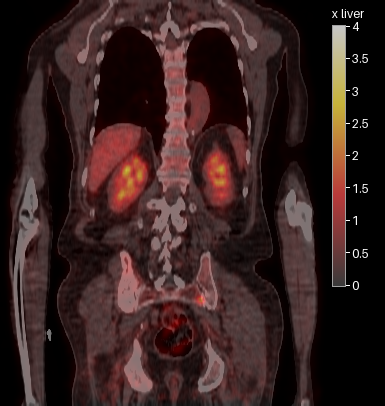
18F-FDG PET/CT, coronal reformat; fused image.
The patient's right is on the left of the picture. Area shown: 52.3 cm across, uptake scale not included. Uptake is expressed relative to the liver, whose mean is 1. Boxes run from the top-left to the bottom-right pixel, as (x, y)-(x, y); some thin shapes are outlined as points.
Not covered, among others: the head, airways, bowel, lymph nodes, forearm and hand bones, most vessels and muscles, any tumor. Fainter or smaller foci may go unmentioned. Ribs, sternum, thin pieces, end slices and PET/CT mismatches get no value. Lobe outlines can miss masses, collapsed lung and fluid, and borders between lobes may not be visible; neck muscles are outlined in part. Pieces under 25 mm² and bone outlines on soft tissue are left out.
The plane lies in the back part of the trunk.
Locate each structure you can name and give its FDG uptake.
Outlined structures:
- Left kidney: (201, 150)-(233, 205); mean uptake 1.5 times the liver's
- Right kidney: (107, 156)-(148, 211); mean uptake 1.6 times the liver's
- Liver: (87, 125)-(140, 193); here 1.0 times the whole liver's mean
- Left lower lobe: (187, 28)-(246, 130); mean uptake 0.2 times the liver's
- Right lower lobe: (95, 31)-(165, 152); mean uptake 0.2 times the liver's
- Right upper lobe: (113, 28)-(133, 36)
- Spleen: (227, 125)-(244, 171); mean uptake 0.5 times the liver's
- Aorta: (187, 81)-(209, 133); mean uptake 0.6 times the liver's
- Left deep back muscles: (174, 219)-(212, 271) and (172, 6)-(193, 27); mean uptake 0.2 times the liver's
- Right deep back muscles: (135, 247)-(155, 274) and (144, 6)-(165, 27); mean uptake 0.3 times the liver's
- Left gluteus maximus: (224, 272)-(265, 405); mean uptake 0.2 times the liver's
- Right gluteus maximus: (80, 278)-(113, 355); mean uptake 0.3 times the liver's
- Left gluteus medius: (213, 262)-(221, 271)
- Right gluteus medius: (108, 256)-(121, 293); mean uptake 0.3 times the liver's
- Left psoas: (189, 181)-(200, 202)
- Right psoas: (143, 178)-(157, 202); mean uptake 0.2 times the liver's
- Left hip bone: (198, 340)-(223, 393); mean uptake 0.3 times the liver's
- Left ilium: (196, 253)-(217, 308); mean uptake 0.5 times the liver's
- Right ilium: (118, 253)-(136, 311); mean uptake 0.6 times the liver's
- Right hip bone: (124, 340)-(152, 393); mean uptake 0.5 times the liver's
- Sacrum: (134, 275)-(203, 308); mean uptake 0.6 times the liver's
- Left humerus: (285, 191)-(297, 218); mean uptake 0.1 times the liver's
- Right humerus: (19, 178)-(38, 230); mean uptake 0.1 times the liver's
- Left scapula: outline (218, 0) (221, 0) (222, 3) (228, 3) (229, 6) (234, 6) (234, 11) (237, 12) (237, 15) (241, 19) (245, 33) (249, 37) (253, 37) (255, 41) (255, 49) (250, 49) (248, 46) (246, 37) (243, 36) (240, 22) (234, 15) (234, 12) (229, 11) (228, 8) (224, 8)
- Right scapula: outline (109, 0) (114, 0) (114, 2) (106, 12) (105, 18) (102, 21) (98, 21) (90, 31) (88, 52) (85, 61) (79, 61) (78, 53) (81, 50) (85, 50) (87, 46) (89, 28) (109, 8)
- Vertebrae (parts of 15 levels): (166, 12)-(169, 21) and (145, 19)-(149, 21) and (160, 22)-(177, 30) and (154, 28)-(166, 40) and (172, 28)-(187, 36) and (164, 47)-(184, 65) and (164, 66)-(185, 83) and (165, 84)-(185, 99) and (167, 100)-(184, 115) and (166, 116)-(184, 133) and (162, 134)-(188, 152) and (159, 153)-(190, 174) and (159, 178)-(188, 193) and (147, 197)-(184, 227) and (189, 203)-(195, 211) and (137, 219)-(142, 227) and (153, 219)-(158, 227) and (183, 219)-(185, 227) and outline (166, 225) (168, 225) (168, 230) (171, 239) (176, 240) (175, 246) (172, 246) (171, 239) (161, 239) (161, 237) (165, 233) and (156, 237)-(159, 246) and (151, 237)-(155, 249) and (176, 237)-(179, 246) and (159, 244)-(169, 261) and (163, 259)-(171, 271); mean uptake 0.7 times the liver's
- Right ribs: (116, 19)-(122, 24) and (102, 31)-(110, 43) and (144, 31)-(151, 36) and (157, 44)-(163, 55) and (97, 50)-(102, 65) and (95, 75)-(98, 90) and (95, 100)-(97, 115) and (90, 128)-(94, 140) and (82, 169)-(85, 186) and (90, 209)-(93, 214)
- Left ribs: (190, 22)-(228, 33) and (232, 37)-(237, 46) and (181, 41)-(188, 52) and (238, 59)-(242, 74) and (243, 87)-(247, 105) and (247, 116)-(250, 133) and (246, 150)-(249, 161) and (243, 187)-(247, 196)
On PET there is increased uptake at (213, 159)-(215, 161), (215, 178)-(224, 183) and (217, 166)-(224, 174), in or next to the left kidney (brightest of these: peak uptake 2.6 times the liver's mean). Increased uptake in or close to the right kidney lies at (119, 191)-(125, 199), (122, 166)-(130, 177) and (137, 169)-(141, 180); highest among them: peak uptake 2.9 times the liver's mean.